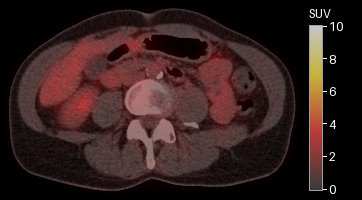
[18F]FDG PET/CT, axial view; PET fused with CT.
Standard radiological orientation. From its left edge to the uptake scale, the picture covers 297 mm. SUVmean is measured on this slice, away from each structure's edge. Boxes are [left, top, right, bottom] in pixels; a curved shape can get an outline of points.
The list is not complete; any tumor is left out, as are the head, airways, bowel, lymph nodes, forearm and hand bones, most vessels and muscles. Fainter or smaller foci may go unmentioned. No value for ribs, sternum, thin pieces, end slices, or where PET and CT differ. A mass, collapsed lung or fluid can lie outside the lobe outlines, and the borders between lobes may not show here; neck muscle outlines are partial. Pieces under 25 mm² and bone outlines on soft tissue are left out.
Abdomen.
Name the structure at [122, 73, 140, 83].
Inferior vena cava.
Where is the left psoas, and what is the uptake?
At [178, 87, 206, 120]; SUVmean 0.8.
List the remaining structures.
Left deep back muscles: [158, 133, 215, 174]; SUVmean 0.7
Liver: outline 115,34 123,36 124,41 108,52 95,53 84,62 80,81 69,97 57,103 41,103 39,91 55,62 82,42; SUVmean 2.3
Right kidney: [61, 87, 95, 126]; SUVmean 2.5, similar to the liver
Aorta: [149, 65, 160, 75]
Stomach: [144, 35, 209, 61]; SUVmean 0.5, well below the liver
Vertebrae (parts of two levels): [124, 79, 161, 113] and [161, 119, 175, 141] and [127, 121, 137, 138] and [184, 122, 197, 127] and outline 138,124 147,139 155,133 158,125 164,128 166,134 166,140 156,138 151,143 154,159 152,167 147,166 147,145 132,135 133,128; SUVmean 1.5
Right deep back muscles: [87, 136, 143, 175]; SUVmean 0.6
Right psoas: [93, 91, 121, 124]; SUVmean 0.7
Gallbladder: [84, 54, 106, 78]; SUVmean 1.0, below the liver